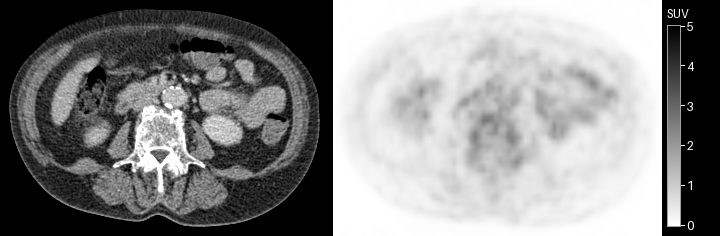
[18F]FDG PET/CT, axial slice; CT on the left, PET in inverted gray scale on the right.
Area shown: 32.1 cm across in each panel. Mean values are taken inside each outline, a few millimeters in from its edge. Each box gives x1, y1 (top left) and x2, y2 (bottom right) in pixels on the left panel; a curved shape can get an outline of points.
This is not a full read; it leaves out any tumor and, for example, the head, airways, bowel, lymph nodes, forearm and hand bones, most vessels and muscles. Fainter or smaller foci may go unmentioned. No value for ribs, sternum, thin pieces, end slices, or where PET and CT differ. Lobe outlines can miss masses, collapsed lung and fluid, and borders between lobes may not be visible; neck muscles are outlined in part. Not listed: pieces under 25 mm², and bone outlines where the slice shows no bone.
Abdomen.
On this slice:
- Left kidney: x1=202 y1=115 x2=241 y2=145; SUVmean 1.5
- Right kidney: x1=85 y1=123 x2=107 y2=145
- Liver: x1=51 y1=58 x2=97 y2=123
- Aorta: x1=161 y1=86 x2=186 y2=106; SUVmean 1.5
- Inferior vena cava: x1=133 y1=96 x2=158 y2=109
- Left deep back muscles: x1=167 y1=170 x2=223 y2=211; SUVmean 0.6
- Right deep back muscles: x1=95 y1=170 x2=155 y2=211; SUVmean 0.7
- Left psoas: x1=193 y1=124 x2=212 y2=159; SUVmean 1.0
- Right psoas: x1=108 y1=124 x2=129 y2=157; SUVmean 0.8
- Vertebrae (parts of two levels): outline 148,109 153,109 156,114 160,111 168,115 179,112 185,150 204,165 189,164 187,171 182,173 175,162 166,162 161,166 162,191 157,190 159,181 153,162 146,162 135,171 131,170 130,162 114,167 117,161 133,153 137,128 142,122 143,112 and x1=168 y1=163 x2=178 y2=173 and x1=145 y1=165 x2=155 y2=171; SUVmean 1.9